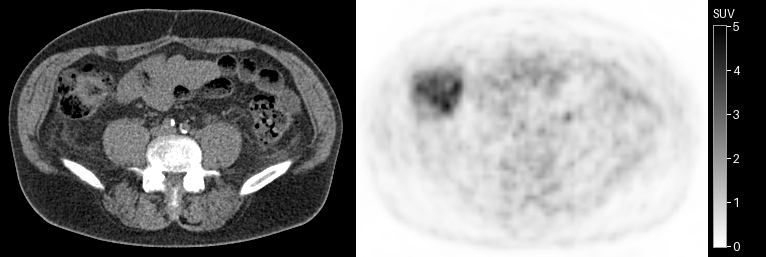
FDG PET/CT, transverse slice; CT on the left, PET in inverted gray scale on the right.
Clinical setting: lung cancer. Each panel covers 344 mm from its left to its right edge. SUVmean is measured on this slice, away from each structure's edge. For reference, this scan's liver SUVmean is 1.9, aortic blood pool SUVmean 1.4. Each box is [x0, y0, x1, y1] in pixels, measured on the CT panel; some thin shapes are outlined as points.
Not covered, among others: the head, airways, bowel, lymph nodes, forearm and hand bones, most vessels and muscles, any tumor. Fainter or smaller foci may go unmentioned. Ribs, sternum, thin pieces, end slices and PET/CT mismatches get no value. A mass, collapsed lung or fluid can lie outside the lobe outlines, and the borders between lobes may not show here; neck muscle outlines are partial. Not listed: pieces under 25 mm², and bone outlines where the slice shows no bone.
Level of the iliac crests.
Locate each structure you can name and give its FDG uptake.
Outlined structures:
Left common iliac artery: [179, 123, 190, 133]
Right common iliac artery: [162, 117, 173, 127]
Left common iliac vein: [165, 128, 176, 134]
Right common iliac vein: [151, 125, 164, 134]
Left deep back muscles: [182, 188, 238, 227]; SUVmean 0.8
Right deep back muscles: [105, 186, 167, 227]; SUVmean 0.7
Left psoas: [199, 123, 238, 165]; SUVmean 0.8
Right psoas: [103, 120, 147, 164]; SUVmean 0.7
Left ilium: outline 285,160 292,162 283,173 256,190 240,195 243,183 253,175; SUVmean 0.9
Right ilium: outline 62,159 70,160 92,172 102,188 83,181 63,164
Vertebrae (parts of two levels): [131, 139, 218, 190] and [151, 183, 162, 188] and [183, 183, 196, 190]; SUVmean 1.2
There is increased uptake outside the named organs at [87, 101, 93, 108] (peak SUV 4.6 in this picture).